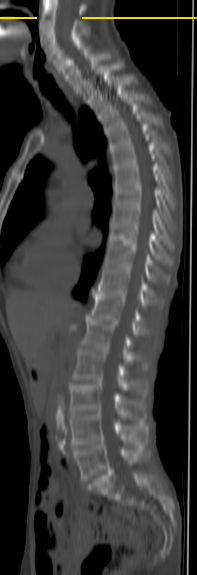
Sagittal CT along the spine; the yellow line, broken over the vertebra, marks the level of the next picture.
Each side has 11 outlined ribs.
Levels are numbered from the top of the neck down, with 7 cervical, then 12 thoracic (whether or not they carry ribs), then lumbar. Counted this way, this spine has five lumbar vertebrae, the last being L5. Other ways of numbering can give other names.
The line runs through the body of C2.
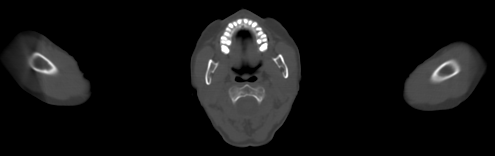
CT, axial slice, bone window.
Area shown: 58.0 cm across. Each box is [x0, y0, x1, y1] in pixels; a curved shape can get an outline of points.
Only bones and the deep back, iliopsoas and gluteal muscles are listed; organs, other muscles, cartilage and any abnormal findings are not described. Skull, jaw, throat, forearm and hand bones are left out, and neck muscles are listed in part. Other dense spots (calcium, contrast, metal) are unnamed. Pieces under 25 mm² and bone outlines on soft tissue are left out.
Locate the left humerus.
At [431, 58, 461, 82].
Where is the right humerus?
At [31, 52, 57, 74].
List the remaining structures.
C2 vertebra: [229, 85, 264, 102]